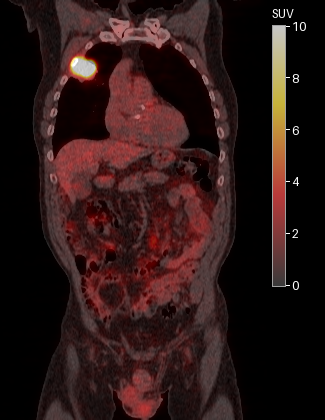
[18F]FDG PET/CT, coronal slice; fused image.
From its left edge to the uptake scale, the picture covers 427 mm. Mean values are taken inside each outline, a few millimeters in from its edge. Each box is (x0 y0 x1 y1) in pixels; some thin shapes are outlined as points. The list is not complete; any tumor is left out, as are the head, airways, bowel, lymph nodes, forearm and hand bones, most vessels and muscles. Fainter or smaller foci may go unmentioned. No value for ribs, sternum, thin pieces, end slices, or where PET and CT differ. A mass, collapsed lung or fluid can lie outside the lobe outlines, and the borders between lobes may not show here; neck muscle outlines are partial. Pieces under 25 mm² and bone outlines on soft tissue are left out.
The plane lies in the middle of the trunk.
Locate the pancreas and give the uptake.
At (118 172 141 190) and (144 171 168 185); SUVmean about 1.4, below the liver.
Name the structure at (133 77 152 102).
Pulmonary artery, SUVmean about 2.0, similar to the liver.
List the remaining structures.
Right clavicle: (109 17 128 36); SUVmean about 1.6
Myocardium: outline 157,103 173,105 182,112 188,127 188,134 185,140 176,145 153,145 144,140 139,130 139,122 141,120 144,122 148,134 158,141 174,141 183,132 181,120 173,111 165,110 164,108 154,113 147,113 148,107; SUVmean about 1.4, below the liver
Left ribs: (164 30 168 35) and (175 43 180 50) and (189 60 195 66) and (202 75 207 83) and (209 92 213 100) and (214 109 218 117) and (216 127 222 136) and (219 150 224 160) and (218 174 222 185)
Left lower lobe: (181 124 218 153); SUVmean about 0.2, well below the liver
Liver: (54 139 152 203); SUVmean about 2.2
Right ribs: (99 32 110 40) and (85 43 91 50) and (71 58 77 66) and (60 75 66 83) and (54 92 58 100) and (50 109 56 115) and (47 126 53 134) and (47 150 52 158) and (50 172 56 181)
Left ventricle: (141 109 182 140); SUVmean about 1.6, below the liver
Right ventricle: (129 120 144 141)
Right atrium: (103 97 132 140); SUVmean about 1.6, below the liver
Right upper lobe: (60 43 119 96); SUVmean about 0.5, well below the liver
Stomach: (151 148 174 168); SUVmean about 1.4, below the liver
Right femoral artery: (90 349 92 357)
Left clavicle: (144 19 158 33); SUVmean about 1.2
Gallbladder: (71 171 91 198); SUVmean about 1.6, below the liver
Portal and splenic vein: (134 182 145 188) and (104 156 110 160)
Sternum: (122 26 155 44)
Aorta: (108 58 136 113); SUVmean about 1.8, below the liver
Right lower lobe: (54 148 56 153)
Left upper lobe: (141 45 213 136); SUVmean about 0.3, well below the liver
Right middle lobe: (52 96 107 149); SUVmean about 0.4, well below the liver
There is a focus of increased uptake in the chest, right of the midline, next to the right upper lobe (peak over SUV 10, where the scale ends), at (68 54 97 80).